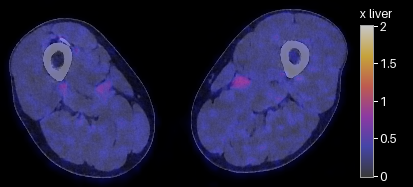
[18F]FDG PET/CT, transverse slice; fused image.
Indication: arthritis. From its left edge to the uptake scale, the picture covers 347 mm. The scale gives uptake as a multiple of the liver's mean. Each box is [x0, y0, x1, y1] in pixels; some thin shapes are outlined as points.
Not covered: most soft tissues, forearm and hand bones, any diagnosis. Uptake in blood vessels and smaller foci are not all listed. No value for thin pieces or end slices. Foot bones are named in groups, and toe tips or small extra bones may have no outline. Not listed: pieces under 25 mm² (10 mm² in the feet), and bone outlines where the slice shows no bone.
The slice passes through the thighs.
The left femur is at [280, 39, 310, 77], mean uptake 0.2 times the liver's. Right femur, [42, 38, 72, 80], mean uptake 0.2 times the liver's.